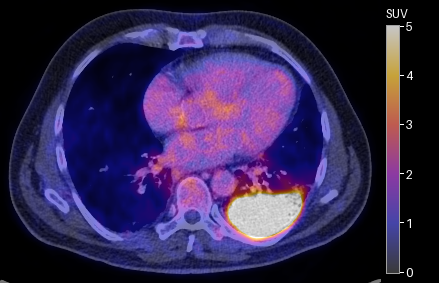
FDG PET/CT, axial view; PET fused with CT.
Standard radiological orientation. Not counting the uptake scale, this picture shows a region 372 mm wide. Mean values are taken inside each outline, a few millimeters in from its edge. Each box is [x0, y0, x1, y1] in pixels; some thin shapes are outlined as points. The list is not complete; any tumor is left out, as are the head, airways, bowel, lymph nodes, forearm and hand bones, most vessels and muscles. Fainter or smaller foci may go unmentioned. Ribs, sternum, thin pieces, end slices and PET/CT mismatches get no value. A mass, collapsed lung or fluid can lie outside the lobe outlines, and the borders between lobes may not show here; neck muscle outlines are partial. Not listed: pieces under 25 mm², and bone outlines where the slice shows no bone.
The slice passes through the chest.
| Structure | Location | Uptake |
|---|---|---|
| left lower lobe | [265, 158, 316, 190] | - |
| right lower lobe | [66, 134, 170, 231] | SUVmean about 0.9 |
| right middle lobe | [63, 44, 181, 148] | SUVmean about 0.5 |
| left upper lobe | [263, 86, 322, 167] | SUVmean about 0.8 |
| myocardium | outline 266,64 276,64 290,72 296,84 296,99 281,133 261,150 243,153 238,148 264,134 279,117 288,96 285,77 279,73 263,74 252,80 233,102 225,105 209,102 209,98 246,72 | SUVmean about 1.9 |
| left atrium | [166, 124, 237, 167] | SUVmean about 2.0 |
| right atrium | [142, 74, 184, 133] | SUVmean about 2.0 |
| left ventricle | [205, 74, 287, 147] | SUVmean about 2.0 |
| right ventricle | [177, 52, 267, 99] | SUVmean about 1.5 |
| aorta | [211, 171, 236, 196] | SUVmean about 1.8 |
| left deep back muscles | [195, 232, 234, 254] | SUVmean about 0.8 |
| right deep back muscles | [143, 232, 187, 254] | SUVmean about 0.7 |
| left scapula | [321, 190, 336, 202] | - |
| right scapula | [45, 189, 68, 212] | - |
| sternum | [172, 32, 203, 49] | - |
| vertebrae (parts of two levels) | [158, 177, 222, 239] and [188, 234, 193, 250] | SUVmean about 1.9 |
| right ribs | [72, 52, 96, 77] and [55, 106, 62, 134] and [57, 148, 65, 171] and outline 74,195 79,198 85,210 97,223 106,231 122,239 109,239 98,233 89,224 85,215 81,213 and [170, 206, 175, 215] and [156, 223, 163, 231] | - |
| left ribs | [272, 44, 310, 83] and [322, 112, 328, 140] and [315, 160, 325, 185] and outline 214,205 230,227 249,237 273,237 288,228 273,244 249,244 224,233 211,215 | - |
An area of increased uptake lies in the chest, left of the midline, next to a left rib, covering [227, 190, 302, 238]; peak over SUV 5, where the scale ends.